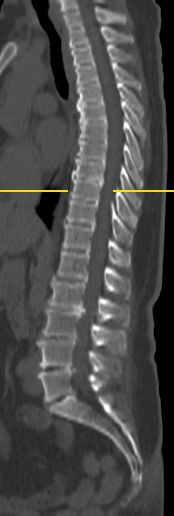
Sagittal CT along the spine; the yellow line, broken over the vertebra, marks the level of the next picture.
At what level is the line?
The slice is at T10.
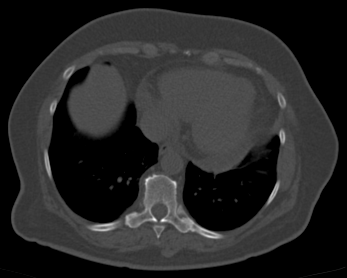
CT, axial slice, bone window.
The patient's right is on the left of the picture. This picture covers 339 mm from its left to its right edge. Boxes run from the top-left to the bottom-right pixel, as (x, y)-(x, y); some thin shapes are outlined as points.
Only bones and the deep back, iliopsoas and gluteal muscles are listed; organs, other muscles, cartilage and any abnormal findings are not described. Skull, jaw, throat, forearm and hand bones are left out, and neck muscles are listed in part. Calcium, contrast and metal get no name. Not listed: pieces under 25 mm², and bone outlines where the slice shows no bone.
| Structure | Location |
|---|---|
| part of T9 | (153, 226)-(163, 237) |
| T10 vertebra | (127, 174)-(188, 231) |
| left 7th rib | (278, 92)-(285, 106) |
| left 8th rib | (280, 129)-(285, 142) |
| left 9th rib | (267, 180)-(279, 203) |
| left 10th rib | outline (179, 206) (195, 224) (216, 234) (222, 234) (223, 237) (208, 237) (197, 231) (190, 230) (188, 224) (178, 213) |
| right 7th rib | (64, 66)-(74, 77) |
| right 8th rib | (50, 98)-(55, 113) |
| right 9th rib | (44, 149)-(51, 177) |
| right 10th rib | (86, 222)-(118, 230) and (125, 212)-(136, 223) |
| left deep back muscles | (163, 229)-(203, 250) |
| right deep back muscles | (103, 226)-(152, 245) |